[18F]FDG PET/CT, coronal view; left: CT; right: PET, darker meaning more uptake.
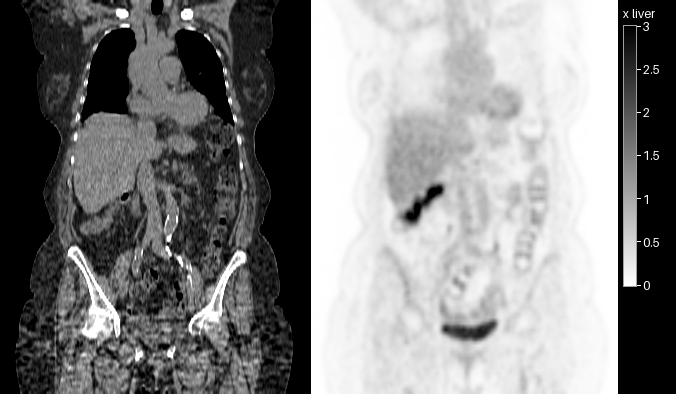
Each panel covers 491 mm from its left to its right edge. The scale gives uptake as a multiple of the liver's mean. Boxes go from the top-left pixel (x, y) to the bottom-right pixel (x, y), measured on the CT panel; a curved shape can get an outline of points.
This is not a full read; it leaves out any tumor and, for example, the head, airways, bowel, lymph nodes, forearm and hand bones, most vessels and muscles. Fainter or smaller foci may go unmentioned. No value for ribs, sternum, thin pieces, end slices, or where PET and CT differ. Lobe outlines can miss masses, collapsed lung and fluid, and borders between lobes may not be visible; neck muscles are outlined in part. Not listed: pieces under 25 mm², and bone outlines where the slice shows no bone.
The plane lies in the middle of the trunk.
On this slice:
Bladder: (133, 322) to (183, 343); up to 2.7 x liver
Left kidney: (196, 203) to (199, 209)
Liver: (73, 113) to (162, 212); mean uptake on this slice 1.0 times the whole liver's mean outside the focus
Lower lobe of the right lung: (106, 106) to (126, 112) and (83, 116) to (86, 118)
Middle lobe of the right lung: (82, 84) to (128, 115); about 0.3 x liver
Upper lobe of the left lung: (176, 28) to (233, 124); about 0.2 x liver
Upper lobe of the right lung: (87, 28) to (135, 93); about 0.2 x liver
Pancreas: (180, 163) to (196, 183); about 0.3 x liver
Stomach with its contents: (169, 134) to (195, 155); about 0.6 x liver
Left lobe of the thyroid: (164, 0) to (170, 8)
Right lobe of the thyroid: (146, 0) to (150, 8)
Heart muscle: outline (175, 91) (198, 91) (199, 94) (205, 97) (208, 108) (203, 121) (200, 121) (199, 124) (194, 124) (193, 127) (179, 127) (178, 124) (173, 124) (172, 121) (166, 118) (164, 109) (168, 109) (170, 115) (174, 119) (179, 119) (180, 122) (191, 122) (192, 119) (197, 119) (200, 115) (202, 106) (199, 99) (196, 99) (195, 96) (175, 96)
Right atrium: (127, 91) to (161, 121); about 0.8 x liver
Left ventricle: (164, 94) to (201, 121); about 0.9 x liver
Aorta: (141, 38) to (174, 99) and (164, 191) to (178, 234); about 0.8 x liver
Left iliac artery: outline (177, 256) (186, 256) (186, 259) (190, 263) (190, 290) (192, 299) (189, 299) (187, 293) (187, 269) (181, 265)
Left common iliac artery: (161, 235) to (170, 255)
Right iliac artery: (132, 247) to (142, 271)
Left common iliac vein: (152, 238) to (162, 252)
Left external iliac or femoral vein: (188, 300) to (194, 312)
Right common iliac vein: (141, 235) to (153, 249)
Right iliac vein: (119, 281) to (127, 299)
IVC: (137, 156) to (162, 234) and (136, 119) to (156, 146); about 0.8 x liver
Portal or splenic vein: (173, 166) to (176, 171)
Pulmonary artery: (159, 56) to (180, 83); about 0.8 x liver
Left gluteus medius: (236, 266) to (250, 318); about 0.3 x liver
Right gluteus medius: (56, 263) to (74, 330); about 0.4 x liver
Left gluteus minimus: (225, 275) to (238, 321); about 0.3 x liver
Right gluteus minimus: (72, 269) to (88, 324); about 0.4 x liver
Left iliopsoas muscle: (189, 269) to (224, 309) and (211, 328) to (228, 352); about 0.3 x liver
Right iliopsoas muscle: (89, 253) to (129, 302) and (85, 344) to (94, 359); about 0.4 x liver
Left iliac bone and acetabulum: outline (237, 250) (242, 250) (245, 259) (244, 262) (236, 265) (228, 275) (222, 294) (221, 315) (210, 315) (204, 322) (203, 327) (200, 328) (199, 334) (190, 334) (188, 328) (191, 319) (201, 310) (204, 310) (205, 306) (209, 305); about 0.5 x liver
Left pubis: (167, 347) to (174, 355)
Right iliac bone and acetabulum: outline (70, 247) (77, 247) (80, 250) (85, 260) (85, 265) (91, 272) (96, 284) (104, 294) (107, 302) (113, 306) (114, 312) (118, 316) (120, 328) (118, 337) (116, 337) (114, 325) (110, 321) (107, 321) (102, 315) (90, 315) (92, 297) (89, 293) (84, 272) (68, 255); about 0.6 x liver
Right ischiopubic ramus: (136, 347) to (142, 359)
Left clavicle: (182, 9) to (192, 18)
Right clavicle: (116, 9) to (126, 18)
Left femur: (204, 316) to (220, 334)
Right femur: (82, 316) to (111, 337); about 0.4 x liver
Right ribs: (120, 25) to (129, 27) and (105, 28) to (110, 33) and (93, 44) to (96, 49) and (87, 63) to (89, 68) and (84, 81) to (86, 87) and (81, 97) to (83, 102) and (75, 113) to (78, 121) and (74, 131) to (76, 140) and (71, 156) to (73, 165) and (67, 178) to (69, 183)
Left ribs: (187, 25) to (194, 30) and (204, 34) to (209, 40) and (216, 50) to (220, 55) and (223, 69) to (225, 74) and (226, 81) to (228, 87) and (229, 97) to (231, 105) and (233, 116) to (236, 121) and (237, 134) to (240, 143) and (240, 163) to (242, 168)
Increased uptake over the liver covers (93, 184) to (132, 221) (peak above the display maximum of 3 x liver).